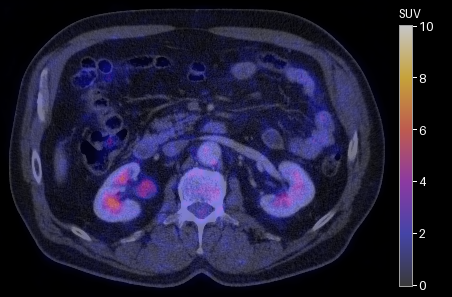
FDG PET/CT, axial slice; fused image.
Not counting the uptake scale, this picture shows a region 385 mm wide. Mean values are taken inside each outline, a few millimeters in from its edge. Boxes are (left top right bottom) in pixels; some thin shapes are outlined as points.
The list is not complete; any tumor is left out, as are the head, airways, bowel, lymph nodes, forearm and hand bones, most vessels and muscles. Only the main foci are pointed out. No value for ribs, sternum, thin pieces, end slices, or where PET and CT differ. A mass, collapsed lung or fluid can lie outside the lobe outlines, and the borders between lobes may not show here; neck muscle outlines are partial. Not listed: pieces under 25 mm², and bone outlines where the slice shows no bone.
Abdominal level.
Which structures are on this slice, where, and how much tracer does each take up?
Outlined structures:
Left kidney: (259 160 314 216); mean SUV 2.5
Right kidney: (93 162 140 221); mean SUV 3.0
Liver: (55 148 64 181)
Pancreas: (153 113 195 139); mean SUV 1.4
Aorta: (198 142 220 164); mean SUV 2.1
IVC: (162 140 186 155); mean SUV 1.6
Left paraspinal muscles: (205 225 277 269); mean SUV 0.8
Right paraspinal muscles: (119 227 194 270); mean SUV 0.9
Left psoas muscle: (229 179 241 209)
Right psoas muscle: (164 183 174 207)
Vertebra: outline 193,168 221,176 226,183 221,210 235,222 220,216 205,222 201,231 201,253 196,252 199,236 195,221 184,219 181,226 178,219 164,222 181,209 179,180; mean SUV 2.4
Right ribs: (32 150 41 181) and (72 225 89 239) and (121 233 138 241)
Left ribs: (349 131 357 158) and (313 210 334 229) and (267 234 280 239)
Increased uptake in or close to the right kidney lies at (105 195 120 211), (118 174 126 182) and (142 182 149 193); brightest of these: SUV up to 5.6 here.